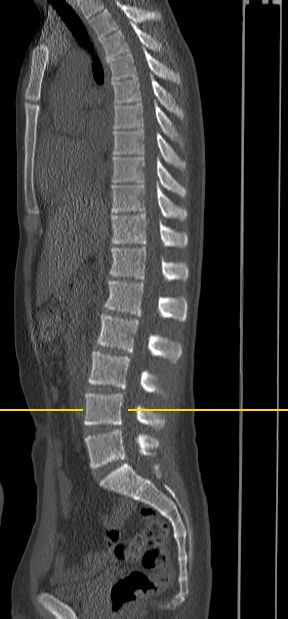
The yellow line on this side view shows where the following axial slice lies.
The slice is at L4.
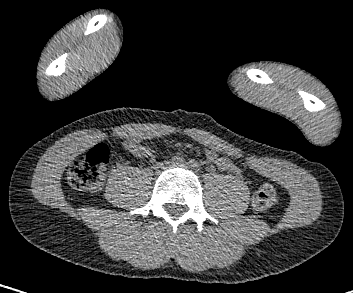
CT, axial slice, soft-tissue window.
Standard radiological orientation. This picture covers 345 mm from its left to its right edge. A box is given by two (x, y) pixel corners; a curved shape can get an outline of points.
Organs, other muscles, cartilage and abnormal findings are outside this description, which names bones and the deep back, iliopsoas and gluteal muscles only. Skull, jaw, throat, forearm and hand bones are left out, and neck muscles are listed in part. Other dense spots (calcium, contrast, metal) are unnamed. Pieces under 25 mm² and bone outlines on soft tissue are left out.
| Structure | Location |
|---|---|
| L4 vertebra | (132, 168)-(215, 229) |
| left deep back muscles | (179, 227)-(240, 269) |
| right deep back muscles | (101, 219)-(171, 266) |
| left psoas | (204, 173)-(246, 216) |
| right psoas | (105, 165)-(152, 205) |